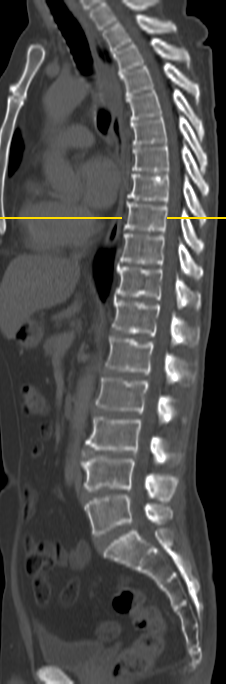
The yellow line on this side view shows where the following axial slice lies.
Level: T9.
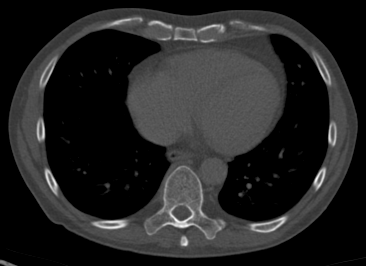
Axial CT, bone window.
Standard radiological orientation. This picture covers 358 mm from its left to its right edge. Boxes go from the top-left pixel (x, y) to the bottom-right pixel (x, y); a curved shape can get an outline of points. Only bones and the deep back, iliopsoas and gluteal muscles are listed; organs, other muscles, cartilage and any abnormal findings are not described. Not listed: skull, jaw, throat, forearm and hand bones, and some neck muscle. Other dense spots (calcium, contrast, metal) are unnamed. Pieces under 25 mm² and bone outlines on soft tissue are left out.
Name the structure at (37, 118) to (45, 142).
Right 7th rib.
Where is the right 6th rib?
At (40, 58) to (56, 89).
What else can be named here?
T9 vertebra: (144, 166) to (220, 239)
Right deep back muscles: (127, 229) to (177, 245)
Right 5th rib: (97, 23) to (113, 29)
Left deep back muscles: (189, 230) to (246, 248)
Left 6th rib: (314, 52) to (331, 86)
Left 8th rib: (314, 167) to (325, 191)
Right 8th rib: (46, 169) to (57, 195)
Part of T8: (181, 235) to (186, 245)
Right 9th rib: (94, 220) to (128, 228)
Left 9th rib: (246, 217) to (285, 232) and (216, 219) to (225, 227)
Left 5th rib: (257, 26) to (266, 31)
Left 7th rib: (328, 121) to (336, 146)
Sternum: (172, 27) to (197, 40)